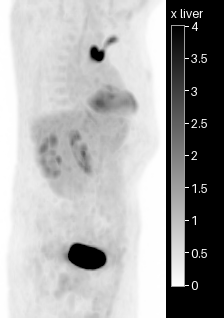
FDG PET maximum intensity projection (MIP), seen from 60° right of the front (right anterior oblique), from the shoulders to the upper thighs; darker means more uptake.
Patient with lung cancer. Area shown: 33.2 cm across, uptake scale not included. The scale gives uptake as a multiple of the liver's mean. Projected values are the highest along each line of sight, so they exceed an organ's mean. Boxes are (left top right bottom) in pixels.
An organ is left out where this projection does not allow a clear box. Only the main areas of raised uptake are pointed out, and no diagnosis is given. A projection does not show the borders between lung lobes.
[{"structure": "heart", "location": "(75 74 138 118)", "uptake": "peak uptake 2.6 times the liver's mean"}, {"structure": "liver", "location": "(27 104 131 198)", "uptake": "projected value about 1.1 x the liver's mean"}, {"structure": "left kidney", "location": "(62 119 95 180)", "uptake": "peak uptake 2.6 times the liver's mean"}, {"structure": "right kidney", "location": "(31 127 65 185)", "uptake": "peak uptake 2.2 times the liver's mean"}, {"structure": "urinary bladder", "location": "(64 242 108 270)", "uptake": "peak above 4 times the liver's mean, the top of the scale"}]
Increased uptake in the left lung field, in or next to the left upper lobe covers (87 34 117 63) (peak above 4 times the liver's mean, the top of the scale).